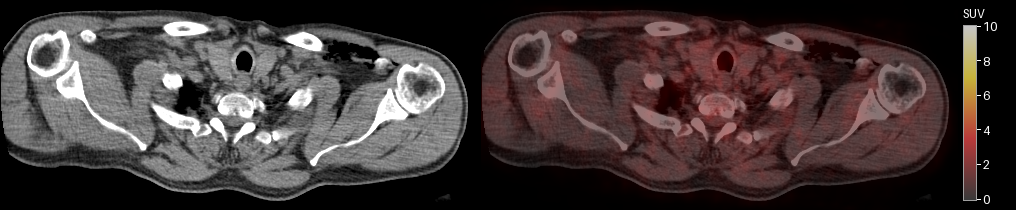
PET/CT with FDG, transverse slice; CT on the left, PET fused with CT on the right.
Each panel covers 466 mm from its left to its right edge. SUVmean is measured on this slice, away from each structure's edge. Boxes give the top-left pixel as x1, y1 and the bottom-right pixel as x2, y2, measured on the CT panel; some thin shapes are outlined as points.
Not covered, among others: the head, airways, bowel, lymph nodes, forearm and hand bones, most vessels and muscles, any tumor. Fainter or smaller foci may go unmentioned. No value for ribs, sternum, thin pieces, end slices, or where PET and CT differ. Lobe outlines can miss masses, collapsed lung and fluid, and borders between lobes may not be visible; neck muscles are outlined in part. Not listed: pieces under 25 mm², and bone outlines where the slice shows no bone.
Level of the thoracic inlet.
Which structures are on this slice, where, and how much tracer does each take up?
The right upper lobe is at x1=181 y1=87 x2=196 y2=106. The left thyroid lobe is at x1=254 y1=53 x2=274 y2=80, SUVmean 1.3. Right thyroid lobe, x1=209 y1=47 x2=231 y2=79, SUVmean 1.4. The left deep back muscles are at x1=235 y1=137 x2=268 y2=167, SUVmean 1.1. Right deep back muscles, x1=189 y1=134 x2=223 y2=164, SUVmean 0.8. The left clavicle is at x1=285 y1=33 x2=322 y2=50, SUVmean 0.7. Right clavicle, x1=164 y1=22 x2=208 y2=34, SUVmean 1.0. The left humerus is at x1=395 y1=64 x2=444 y2=112, SUVmean 0.5. The right humerus is at x1=27 y1=31 x2=71 y2=76, SUVmean 0.5. Left scapula, outline 388,89 393,91 407,112 403,119 386,120 359,142 333,148 312,164 311,160 319,152 364,135 and x1=378 y1=59 x2=385 y2=66, SUVmean 0.8. The right scapula is at outline 72,62 78,64 84,95 91,109 104,120 132,133 145,145 143,149 127,134 103,125 81,100 68,99 59,91 57,78 and x1=82 y1=31 x2=94 y2=41, SUVmean 1.0. The vertebrae (parts of two levels) are at x1=218 y1=93 x2=253 y2=116 and x1=211 y1=117 x2=222 y2=124 and x1=212 y1=124 x2=227 y2=140 and x1=232 y1=124 x2=254 y2=143 and x1=192 y1=124 x2=210 y2=136 and x1=257 y1=131 x2=270 y2=143, SUVmean 1.6. Right ribs at x1=163 y1=74 x2=182 y2=89 and x1=154 y1=105 x2=199 y2=128. The left ribs are at x1=289 y1=90 x2=310 y2=109 and x1=255 y1=102 x2=263 y2=108 and x1=272 y1=131 x2=280 y2=138.